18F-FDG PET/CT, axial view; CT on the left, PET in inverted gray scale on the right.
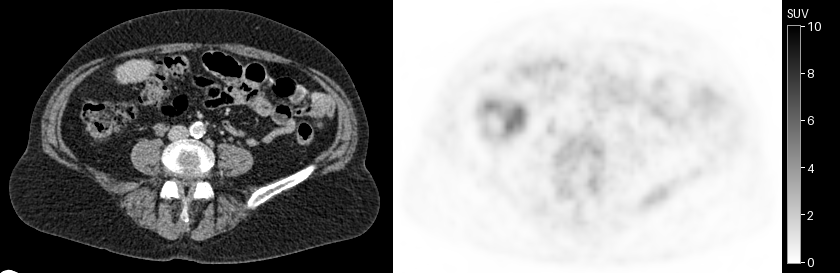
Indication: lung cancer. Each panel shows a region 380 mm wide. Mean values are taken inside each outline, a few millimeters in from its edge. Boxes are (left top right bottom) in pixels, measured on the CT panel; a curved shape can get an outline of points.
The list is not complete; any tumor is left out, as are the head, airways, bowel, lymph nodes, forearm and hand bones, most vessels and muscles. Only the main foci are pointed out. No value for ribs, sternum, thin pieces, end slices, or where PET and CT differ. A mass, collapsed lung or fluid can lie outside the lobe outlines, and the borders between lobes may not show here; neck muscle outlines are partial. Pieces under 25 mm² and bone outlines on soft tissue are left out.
Level of the iliac crests.
Structures:
- Liver: (114 59 152 82); SUVmean about 2.0
- Aorta: (191 123 204 135)
- Inferior vena cava: (170 125 187 138)
- Left deep back muscles: (193 200 243 238); SUVmean about 0.7
- Right deep back muscles: (124 193 180 236); SUVmean about 0.8
- Left psoas: (219 145 250 175); SUVmean about 0.9
- Right psoas: (133 139 161 173); SUVmean about 0.8
- Left ilium: outline 310,165 314,165 314,170 306,178 282,188 255,207 248,207 254,191 286,179; SUVmean about 1.7
- Vertebrae (parts of two levels): (162 139 213 172) and (161 182 173 196) and (198 182 213 196) and (167 186 177 198) and (194 188 207 198) and (181 209 187 221)
There is also increased uptake at (113 108 129 130) (peak SUV 5.1 in this picture), outside the named organs.